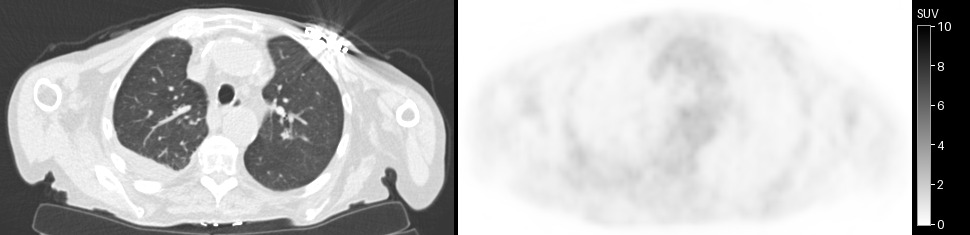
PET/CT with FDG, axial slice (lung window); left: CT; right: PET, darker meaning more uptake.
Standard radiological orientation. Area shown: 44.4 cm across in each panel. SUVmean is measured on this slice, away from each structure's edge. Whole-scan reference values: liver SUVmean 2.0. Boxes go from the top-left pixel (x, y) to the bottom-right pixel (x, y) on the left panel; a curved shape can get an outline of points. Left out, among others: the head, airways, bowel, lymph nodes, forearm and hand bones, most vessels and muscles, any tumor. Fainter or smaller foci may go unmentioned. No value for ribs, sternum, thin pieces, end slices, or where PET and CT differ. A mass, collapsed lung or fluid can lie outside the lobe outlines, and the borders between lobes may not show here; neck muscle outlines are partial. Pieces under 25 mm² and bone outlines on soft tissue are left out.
Chest.
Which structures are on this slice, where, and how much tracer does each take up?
Left lower lobe (244, 141) to (316, 191): SUVmean 0.5, well below the liver. Left upper lobe (254, 35) to (343, 176): SUVmean 0.5, well below the liver. Right upper lobe (113, 38) to (208, 171): SUVmean 0.5, well below the liver. Aorta (221, 44) to (260, 76) and (223, 109) to (257, 145): SUVmean 1.9, similar to the liver. Left deep back muscles (223, 191) to (256, 210): SUVmean 1.0. Right deep back muscles, (177, 188) to (213, 208), SUVmean 1.1. Left humerus, (397, 100) to (418, 126), SUVmean 0.5. Right humerus, (34, 78) to (61, 110), SUVmean 0.4. Left scapula at (306, 209) to (315, 218). Right scapula outline (97, 165) (109, 168) (128, 200) (142, 209) (140, 216) (116, 189) (109, 189) (100, 182): SUVmean 1.2. Sternum: (195, 15) to (255, 34). Vertebrae (parts of two levels) (206, 137) to (232, 146) and (203, 147) to (237, 174) and (201, 177) to (236, 200): SUVmean 1.6. Right ribs at (133, 38) to (154, 59) and (110, 78) to (119, 97) and (104, 120) to (111, 139) and (112, 154) to (125, 171) and (135, 181) to (160, 193). Left ribs: (286, 31) to (301, 41) and (323, 61) to (337, 77) and (343, 95) to (351, 113) and (337, 135) to (346, 156) and (301, 174) to (328, 196).